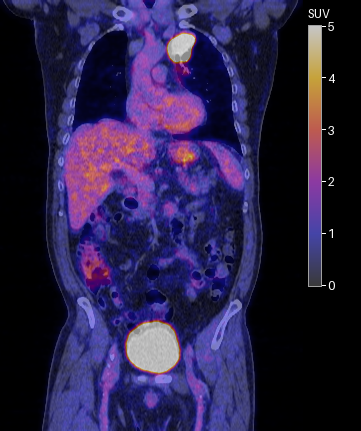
[18F]FDG PET/CT, coronal slice; fused image.
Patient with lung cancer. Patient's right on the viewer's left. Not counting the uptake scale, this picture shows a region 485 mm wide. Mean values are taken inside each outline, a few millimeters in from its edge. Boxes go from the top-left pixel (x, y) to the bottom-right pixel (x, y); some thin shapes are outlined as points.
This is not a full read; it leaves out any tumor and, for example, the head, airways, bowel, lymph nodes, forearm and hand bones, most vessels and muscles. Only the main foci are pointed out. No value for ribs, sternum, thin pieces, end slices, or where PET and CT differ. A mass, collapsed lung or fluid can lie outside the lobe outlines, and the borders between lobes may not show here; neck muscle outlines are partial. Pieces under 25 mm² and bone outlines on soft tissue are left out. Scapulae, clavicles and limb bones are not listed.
The plane lies in the middle of the trunk.
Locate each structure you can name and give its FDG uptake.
Outlined structures:
- Gallbladder: (117, 186) to (121, 188)
- Liver: (63, 120) to (161, 228); SUVmean 2.3
- Left lower lobe: outline (225, 114) (231, 114) (231, 123) (236, 133) (241, 155) (234, 147) (224, 141) (177, 140) (173, 138) (173, 135) (186, 135) (197, 127) (210, 124) (218, 116) (224, 116); SUVmean 0.4
- Right middle lobe: (73, 88) to (126, 128); SUVmean 0.4
- Left upper lobe: (176, 32) to (231, 123); SUVmean 0.5
- Right upper lobe: (77, 32) to (126, 96); SUVmean 0.3
- Pancreas: (178, 174) to (215, 194) and (132, 187) to (154, 218); SUVmean 1.5
- Spleen: (202, 142) to (243, 190); SUVmean 1.8
- Stomach: (168, 142) to (199, 162); SUVmean 2.5; in or next to it: peak SUV 4.3 in this picture
- Myocardium: outline (176, 90) (192, 92) (200, 97) (203, 103) (203, 123) (189, 132) (174, 132) (163, 125) (161, 114) (169, 124) (178, 127) (193, 124) (199, 115) (196, 103) (189, 96) (169, 95); SUVmean 1.8
- Right atrium: (126, 92) to (158, 128); SUVmean 1.8
- Left ventricle: (159, 96) to (198, 126); SUVmean 2.2
- Aorta: (133, 43) to (164, 104); SUVmean 1.6
- Left iliac or femoral artery: (187, 345) to (192, 355)
- Right iliac or femoral artery: outline (112, 343) (115, 343) (116, 348) (114, 350) (114, 355) (109, 360) (107, 371) (108, 374) (104, 378) (103, 373) (108, 363) (109, 350) (112, 346)
- Left iliac or femoral vein: (183, 349) to (194, 383); SUVmean 1.3
- Right iliac or femoral vein: (109, 350) to (120, 379); SUVmean 1.4
- Inferior vena cava: (135, 126) to (150, 138); SUVmean 1.8
- Portal and splenic vein: outline (110, 163) (126, 163) (153, 182) (153, 190) (145, 190) (135, 185) (122, 170) (101, 170) (99, 168) and (176, 169) to (181, 173); SUVmean 1.8
- Pulmonary artery: (151, 64) to (166, 81); SUVmean 1.6
- Left gluteus medius: (230, 334) to (239, 351)
- Left gluteus minimus: (223, 320) to (236, 353); SUVmean 0.8
- Right gluteus minimus: (80, 313) to (85, 327)
- Left iliopsoas: (195, 304) to (227, 383); SUVmean 1.0
- Right iliopsoas: (90, 313) to (109, 368); SUVmean 0.9
- Left hip bone: outline (235, 298) (239, 300) (241, 306) (229, 317) (223, 328) (222, 340) (217, 348) (212, 349) (211, 343) (216, 328) (224, 318) (230, 302) and (155, 375) to (170, 383); SUVmean 0.9
- Right hip bone: (77, 296) to (93, 327) and (135, 375) to (145, 381); SUVmean 0.8
- Right ribs: (107, 24) to (122, 31) and (88, 41) to (93, 50) and (77, 60) to (83, 68) and (75, 77) to (79, 87) and (70, 99) to (74, 106) and (68, 114) to (72, 125) and (63, 133) to (69, 143) and (58, 157) to (62, 166) and (58, 182) to (62, 190) and (59, 212) to (61, 215)
- Left ribs: (179, 21) to (194, 27) and (209, 36) to (215, 44) and (223, 52) to (228, 61) and (227, 67) to (231, 76) and (232, 84) to (236, 93) and (232, 101) to (236, 111) and (235, 122) to (239, 132) and (241, 144) to (245, 155) and (244, 169) to (248, 179) and (243, 202) to (247, 211)
Focal uptake in the chest, left of the midline, next to the left upper lobe, at (167, 34) to (195, 63): peak above SUV 5, the top of the scale.
There is increased uptake at (126, 322) to (178, 372) (peak above SUV 5, the top of the scale).